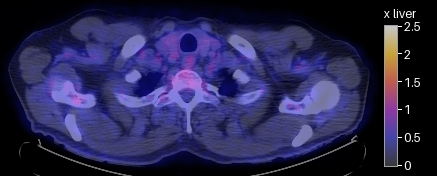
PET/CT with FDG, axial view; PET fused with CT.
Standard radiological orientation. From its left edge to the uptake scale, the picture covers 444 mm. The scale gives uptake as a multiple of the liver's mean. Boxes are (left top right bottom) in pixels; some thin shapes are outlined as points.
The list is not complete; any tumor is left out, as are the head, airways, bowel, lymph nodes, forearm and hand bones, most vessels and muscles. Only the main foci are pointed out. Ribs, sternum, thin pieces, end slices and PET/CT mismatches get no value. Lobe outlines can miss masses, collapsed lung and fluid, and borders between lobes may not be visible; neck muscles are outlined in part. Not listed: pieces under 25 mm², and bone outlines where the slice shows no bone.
Level of the thoracic inlet.
Outlined structures:
- Left upper lobe: (220 75 236 96)
- Right upper lobe: (137 74 160 96)
- Left thyroid lobe: (200 38 209 56)
- Right thyroid lobe: (167 35 179 57)
- Left deep back muscles: (193 104 221 132); mean uptake 0.3 times the liver's
- Right deep back muscles: (153 104 183 131); mean uptake 0.4 times the liver's
- Left clavicle: (231 36 255 59)
- Right clavicle: (122 36 143 58)
- Left humerus: (307 80 340 111); mean uptake 0.3 times the liver's
- Right humerus: (50 79 67 89)
- Left scapula: (279 95 318 115) and (292 124 312 145); mean uptake 0.5 times the liver's
- Right scapula: outline 68,81 78,93 91,94 95,100 91,106 81,108 75,113 75,123 80,134 78,140 73,138 65,125 65,118 71,107 55,100 51,93 54,87; mean uptake 0.6 times the liver's
- Vertebrae (parts of two levels): (172 70 200 86) and outline 197,85 202,91 212,95 217,103 199,101 189,113 188,132 187,114 183,108 173,101 159,107 155,103 174,86 181,87 177,94 184,103 189,103 196,92 192,87; mean uptake 0.8 times the liver's
- Right ribs: (126 71 140 82) and (119 87 166 106)
- Left ribs: (233 70 248 83) and outline 205,84 215,87 218,94 226,99 236,99 244,94 257,91 259,93 250,102 235,104 220,98 214,91 207,89 204,86